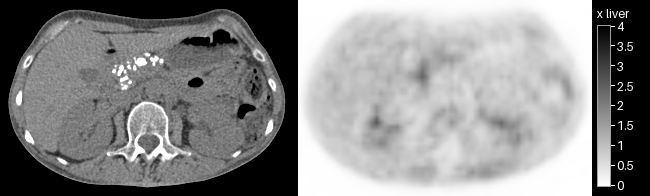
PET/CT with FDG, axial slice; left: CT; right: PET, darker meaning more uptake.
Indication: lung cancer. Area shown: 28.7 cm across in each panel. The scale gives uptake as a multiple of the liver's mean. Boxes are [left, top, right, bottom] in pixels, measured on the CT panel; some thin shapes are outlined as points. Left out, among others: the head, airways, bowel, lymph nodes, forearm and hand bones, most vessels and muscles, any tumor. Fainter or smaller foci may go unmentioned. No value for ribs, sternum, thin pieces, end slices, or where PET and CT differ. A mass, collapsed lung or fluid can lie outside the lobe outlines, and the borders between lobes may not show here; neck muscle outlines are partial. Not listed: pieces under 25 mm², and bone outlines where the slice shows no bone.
Abdominal level.
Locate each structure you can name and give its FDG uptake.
Anatomy and uptake:
- Gallbladder: [79, 70, 94, 81]
- Left kidney: [190, 110, 238, 153]; mean uptake 1.3 times the liver's
- Right kidney: [61, 103, 111, 158]; mean uptake 1.4 times the liver's
- Liver: outline 76,26 104,36 188,35 161,49 128,52 121,52 110,42 97,67 78,71 86,87 94,93 79,102 63,120 57,149 47,150 36,141 25,119 25,82 33,62 45,46 62,31; here 1.0 times the whole liver's mean
- Stomach: [162, 28, 238, 70]; mean uptake 0.6 times the liver's
- Aorta: [145, 80, 163, 98]; mean uptake 0.9 times the liver's
- Inferior vena cava: [110, 91, 128, 105]
- Left deep back muscles: [155, 157, 215, 184]; mean uptake 1.3 times the liver's
- Right deep back muscles: [81, 159, 144, 184]; mean uptake 1.1 times the liver's
- Left psoas: [173, 114, 180, 139]
- Right psoas: [116, 117, 123, 141]
- Vertebra: outline 141,102 152,102 163,108 168,119 166,135 169,142 189,155 178,153 165,158 159,152 149,158 147,156 161,142 154,133 138,136 137,144 144,152 139,152 131,161 121,153 107,155 129,142 127,122 133,108; mean uptake 1.1 times the liver's
- Right ribs: [24, 56, 32, 67] and [16, 91, 21, 104] and [25, 131, 32, 142]
- Left ribs: [253, 50, 263, 59] and [269, 79, 275, 89] and [266, 120, 272, 133]
Increased uptake in or close to the left kidney lies at [198, 121, 206, 126]; peak uptake 2.3 times the liver's mean. Increased uptake in or close to the right kidney lies at [74, 117, 81, 126]; peak uptake 2.6 times the liver's mean.
There is increased uptake at [120, 68, 128, 80] (peak uptake 2.4 times the liver's mean).